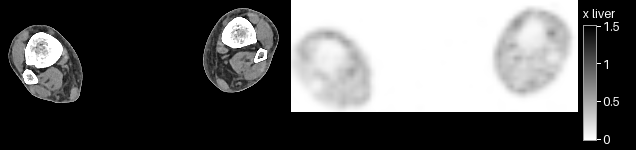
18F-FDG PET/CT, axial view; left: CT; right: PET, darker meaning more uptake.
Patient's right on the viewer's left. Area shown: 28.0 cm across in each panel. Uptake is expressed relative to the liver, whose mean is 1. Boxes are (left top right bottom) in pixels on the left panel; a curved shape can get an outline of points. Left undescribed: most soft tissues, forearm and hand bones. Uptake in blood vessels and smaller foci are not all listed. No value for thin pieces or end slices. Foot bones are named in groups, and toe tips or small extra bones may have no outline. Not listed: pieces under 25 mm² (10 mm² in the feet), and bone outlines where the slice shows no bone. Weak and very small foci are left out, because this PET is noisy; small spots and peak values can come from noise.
The slice passes through the lower legs.
[{"structure": "left fibula", "location": "(254 49 267 61)"}, {"structure": "right fibula", "location": "(22 69 38 83)"}, {"structure": "left tibia", "location": "(222 16 256 48)", "uptake": "about 0.1 x liver"}, {"structure": "right tibia", "location": "(25 32 62 68)", "uptake": "about 0.1 x liver"}]